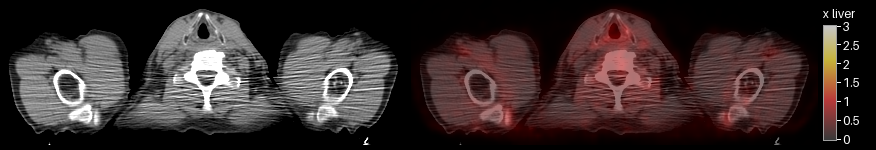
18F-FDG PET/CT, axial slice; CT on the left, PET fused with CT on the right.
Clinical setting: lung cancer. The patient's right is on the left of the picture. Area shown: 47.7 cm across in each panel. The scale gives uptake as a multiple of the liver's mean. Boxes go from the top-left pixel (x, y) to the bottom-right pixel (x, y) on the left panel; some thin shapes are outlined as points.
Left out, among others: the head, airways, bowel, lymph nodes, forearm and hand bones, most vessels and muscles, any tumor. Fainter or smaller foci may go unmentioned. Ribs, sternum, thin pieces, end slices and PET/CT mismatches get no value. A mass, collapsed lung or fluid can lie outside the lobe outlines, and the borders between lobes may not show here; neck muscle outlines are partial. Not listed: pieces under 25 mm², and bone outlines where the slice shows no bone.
Lower neck.
[{"structure": "left deep back muscles (part)", "location": "(213, 89) to (230, 112)", "uptake": "mean uptake 0.4 times the liver's"}, {"structure": "right deep back muscles (part)", "location": "(178, 86) to (199, 110)", "uptake": "mean uptake 0.4 times the liver's"}, {"structure": "left humerus", "location": "(323, 68) to (352, 105)", "uptake": "mean uptake 0.3 times the liver's"}, {"structure": "right humerus", "location": "(53, 69) to (84, 107)", "uptake": "mean uptake 0.2 times the liver's"}, {"structure": "left scapula", "location": "(318, 105) to (335, 118)"}, {"structure": "right scapula", "location": "(69, 104) to (91, 121)"}, {"structure": "vertebrae (parts of three levels)", "location": "(196, 51) to (222, 56) and outline (195, 55) (221, 56) (221, 69) (224, 72) (226, 68) (235, 71) (210, 91) (209, 109) (204, 109) (205, 101) (201, 89) (185, 79) (186, 72) (179, 69) (190, 69) and (173, 76) to (180, 83) and (224, 78) to (239, 88)"}]